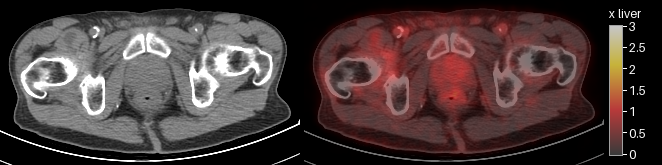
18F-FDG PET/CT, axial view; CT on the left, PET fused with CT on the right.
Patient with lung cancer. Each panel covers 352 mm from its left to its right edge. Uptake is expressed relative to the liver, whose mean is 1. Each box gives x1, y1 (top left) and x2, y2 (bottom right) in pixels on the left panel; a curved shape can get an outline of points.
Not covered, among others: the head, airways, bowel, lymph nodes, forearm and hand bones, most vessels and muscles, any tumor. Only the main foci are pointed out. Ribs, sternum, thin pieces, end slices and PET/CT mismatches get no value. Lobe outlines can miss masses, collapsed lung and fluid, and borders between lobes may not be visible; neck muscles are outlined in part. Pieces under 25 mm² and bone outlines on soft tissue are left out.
The slice passes through the pelvis.
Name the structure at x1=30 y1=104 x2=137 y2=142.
Right gluteus maximus, mean uptake 0.3 times the liver's.
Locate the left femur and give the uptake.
At x1=202 y1=44 x2=272 y2=84; mean uptake 0.1 times the liver's.
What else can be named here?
Left gluteus maximus: x1=162 y1=89 x2=265 y2=140; mean uptake 0.2 times the liver's
Right ischium: x1=81 y1=75 x2=104 y2=114; mean uptake 0.2 times the liver's
Left femoral artery: x1=195 y1=23 x2=203 y2=32
Left femoral vein: x1=190 y1=28 x2=195 y2=34
Left pubic bone: x1=146 y1=32 x2=169 y2=57; mean uptake 0.5 times the liver's
Right iliopsoas: x1=57 y1=28 x2=89 y2=49; mean uptake 0.6 times the liver's
Left acetabulum and ischium: x1=189 y1=64 x2=218 y2=107; mean uptake 0.2 times the liver's
Left iliopsoas: x1=207 y1=24 x2=238 y2=41; mean uptake 0.3 times the liver's
Right femur: x1=21 y1=56 x2=79 y2=98; mean uptake 0.2 times the liver's
Right femoral artery: x1=90 y1=27 x2=98 y2=36
Right pubic bone: x1=123 y1=34 x2=144 y2=59; mean uptake 0.6 times the liver's